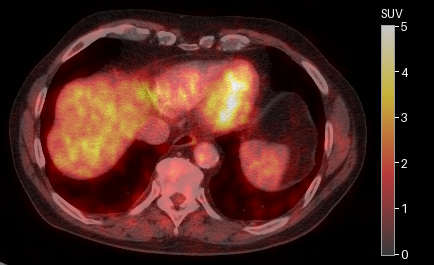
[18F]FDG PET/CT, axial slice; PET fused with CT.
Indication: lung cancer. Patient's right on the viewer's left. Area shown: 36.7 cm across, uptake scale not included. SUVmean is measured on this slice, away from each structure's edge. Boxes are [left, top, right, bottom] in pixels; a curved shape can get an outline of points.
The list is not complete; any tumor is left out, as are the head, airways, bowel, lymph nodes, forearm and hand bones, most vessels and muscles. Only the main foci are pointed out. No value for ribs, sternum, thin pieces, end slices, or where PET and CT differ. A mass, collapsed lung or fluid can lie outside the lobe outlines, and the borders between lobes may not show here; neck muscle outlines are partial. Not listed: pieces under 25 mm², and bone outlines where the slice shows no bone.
Level of the lung bases and upper abdomen.
Outlined structures:
- Liver: [48, 77, 141, 176]; SUVmean 2.6
- Left lower lobe: outline 298,89 317,92 323,109 325,131 317,173 300,199 285,213 263,221 227,216 210,191 210,182 221,170 225,159 218,138 233,132 240,134 237,156 241,173 250,185 261,191 283,191 312,171 319,131 309,105 296,91; SUVmean 0.7
- Right lower lobe: outline 50,86 60,88 55,95 52,121 44,145 47,156 64,177 73,180 101,177 118,164 135,142 166,146 155,162 148,184 124,210 109,213 81,210 62,198 53,187 45,168 41,139 42,108; SUVmean 0.6
- Right middle lobe: [52, 38, 118, 85]; SUVmean 0.3
- Left upper lobe: [267, 48, 317, 91]; SUVmean 0.2
- Spleen: [241, 142, 288, 188]; SUVmean 2.0
- Myocardium: [195, 60, 261, 131]; SUVmean 2.8
- Right atrium: [150, 95, 174, 116]
- Left ventricle: [221, 68, 254, 111]; SUVmean 3.8
- Right ventricle: [156, 58, 231, 108]; SUVmean 1.9
- Aorta: [195, 143, 218, 168]; SUVmean 1.7
- Inferior vena cava: [139, 118, 169, 144]; SUVmean 1.5
- Left deep back muscles: [182, 215, 231, 241]; SUVmean 0.9
- Right deep back muscles: [121, 211, 171, 236]; SUVmean 1.1
- Vertebrae (parts of two levels): [158, 157, 203, 207] and [158, 203, 197, 225]
- Right ribs: outline 93,32 100,32 101,34 86,47 62,61 62,57 68,49 78,40 and [35, 88, 46, 116] and [35, 138, 44, 167] and [131, 183, 158, 214] and outline 53,194 57,194 68,205 77,209 85,219 97,220 101,224 87,224 75,218 55,201
- Left ribs: [304, 63, 328, 93] and [326, 123, 332, 156] and [302, 177, 320, 207] and [197, 189, 219, 219] and [244, 217, 286, 233]